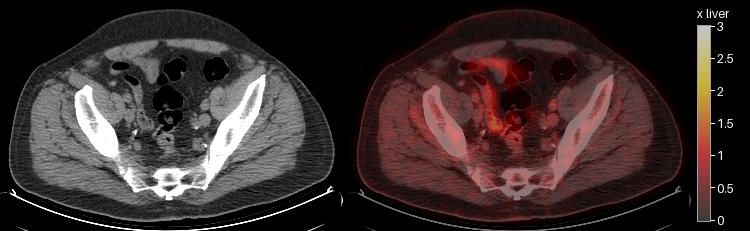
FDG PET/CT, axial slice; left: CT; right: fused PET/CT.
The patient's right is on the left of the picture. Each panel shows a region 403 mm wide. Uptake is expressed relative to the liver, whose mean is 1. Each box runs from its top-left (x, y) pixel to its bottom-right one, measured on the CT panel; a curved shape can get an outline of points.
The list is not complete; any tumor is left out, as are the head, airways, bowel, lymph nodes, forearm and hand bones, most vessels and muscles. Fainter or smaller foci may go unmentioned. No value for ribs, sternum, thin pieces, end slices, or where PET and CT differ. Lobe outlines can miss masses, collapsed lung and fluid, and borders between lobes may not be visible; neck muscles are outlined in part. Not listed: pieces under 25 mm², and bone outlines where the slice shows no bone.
Pelvic level.
| Structure | Location | Uptake |
|---|---|---|
| left iliac artery | (200, 102) to (207, 110) | - |
| right iliac artery | (123, 94) to (130, 103) | - |
| left iliac vein | (198, 113) to (209, 125) | - |
| right iliac vein | (125, 110) to (134, 121) | - |
| left deep back muscles | (189, 193) to (194, 196) | - |
| left gluteus maximus | outline (289, 140) (295, 140) (297, 144) (293, 162) (288, 168) (217, 197) (208, 194) (216, 182) | mean uptake 0.3 times the liver's |
| right gluteus maximus | (32, 145) to (132, 202) | mean uptake 0.4 times the liver's |
| left gluteus medius | (239, 87) to (300, 158) | mean uptake 0.3 times the liver's |
| right gluteus medius | (32, 91) to (76, 154) and (88, 158) to (94, 162) | mean uptake 0.4 times the liver's |
| left gluteus minimus | outline (271, 80) (278, 80) (282, 85) (273, 109) (264, 124) (253, 134) (246, 136) (246, 131) (263, 105) (266, 86) | mean uptake 0.4 times the liver's |
| right gluteus minimus | outline (59, 89) (69, 94) (75, 120) (90, 147) (76, 139) (63, 120) | mean uptake 0.7 times the liver's |
| left iliopsoas | (208, 68) to (261, 118) | mean uptake 0.3 times the liver's |
| right iliopsoas | outline (73, 75) (93, 81) (107, 92) (119, 96) (124, 105) (120, 116) (114, 122) (107, 121) (98, 110) (91, 90) (74, 84) (70, 79) | mean uptake 0.4 times the liver's |
| left ilium | outline (263, 75) (264, 86) (257, 115) (219, 170) (213, 173) (209, 165) (210, 150) (219, 126) (240, 104) (250, 85) | mean uptake 0.5 times the liver's |
| right ilium | (75, 86) to (117, 158) | mean uptake 0.6 times the liver's |
| sacrum | (125, 157) to (212, 199) | mean uptake 0.5 times the liver's |